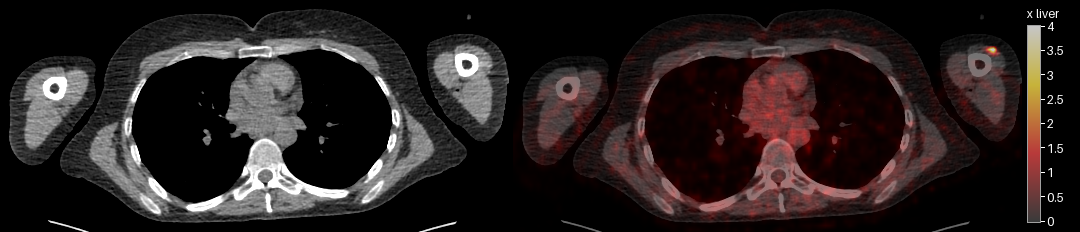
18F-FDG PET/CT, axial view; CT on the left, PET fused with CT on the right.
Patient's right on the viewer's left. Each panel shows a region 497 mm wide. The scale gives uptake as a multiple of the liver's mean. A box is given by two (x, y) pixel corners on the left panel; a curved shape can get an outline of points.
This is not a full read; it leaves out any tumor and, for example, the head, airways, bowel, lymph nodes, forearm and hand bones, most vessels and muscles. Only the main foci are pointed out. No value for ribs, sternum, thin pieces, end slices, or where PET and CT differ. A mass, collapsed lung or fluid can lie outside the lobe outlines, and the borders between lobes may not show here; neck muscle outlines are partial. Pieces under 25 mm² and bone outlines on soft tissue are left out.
Chest.
[{"structure": "lower lobe of the left lung", "location": "(284, 97)-(390, 188)", "uptake": "about 0.2 x liver"}, {"structure": "lower lobe of the right lung", "location": "(132, 106)-(251, 200)", "uptake": "about 0.2 x liver"}, {"structure": "middle lobe of the right lung", "location": "(137, 75)-(228, 127)", "uptake": "about 0.2 x liver"}, {"structure": "upper lobe of the left lung", "location": "(282, 49)-(383, 122)", "uptake": "about 0.2 x liver"}, {"structure": "upper lobe of the right lung", "location": "(152, 57)-(251, 87)", "uptake": "about 0.2 x liver"}, {"structure": "left atrium", "location": "(238, 106)-(280, 131)", "uptake": "about 0.9 x liver"}, {"structure": "right atrium", "location": "(231, 80)-(239, 95)"}, {"structure": "aorta", "location": "(240, 80)-(272, 105) and (275, 125)-(297, 147)", "uptake": "about 0.9 x liver"}, {"structure": "right ventricular outflow tract where it becomes the main pulmonary artery", "location": "(261, 64)-(293, 89)", "uptake": "about 0.5 x liver"}, {"structure": "left paraspinal muscles", "location": "(272, 190)-(308, 208)", "uptake": "about 0.5 x liver"}, {"structure": "right paraspinal muscles", "location": "(226, 192)-(264, 209)", "uptake": "about 0.4 x liver"}, {"structure": "left humerus", "location": "(455, 53)-(478, 76)", "uptake": "about 0.2 x liver"}, {"structure": "right humerus", "location": "(43, 77)-(66, 99)", "uptake": "about 0.3 x liver"}, {"structure": "left scapula", "location": "(363, 182)-(382, 201)"}, {"structure": "right scapula", "location": "(143, 196)-(159, 212)"}, {"structure": "sternum", "location": "(239, 46)-(271, 56)"}, {"structure": "vertebrae (parts of two levels)", "location": "outline (263, 138) (276, 144) (282, 158) (279, 174) (299, 191) (294, 194) (280, 186) (269, 185) (274, 173) (263, 168) (256, 175) (262, 186) (235, 199) (238, 187) (251, 177) (248, 166) (251, 147) and (266, 193)-(271, 211)", "uptake": "about 0.5 x liver"}, {"structure": "right ribs", "location": "(181, 52)-(190, 59) and (132, 80)-(145, 102) and (124, 118)-(131, 135) and (131, 146)-(140, 165) and (243, 167)-(248, 176) and (149, 178)-(170, 200) and (188, 195)-(225, 209)"}, {"structure": "left ribs", "location": "(325, 47)-(356, 62) and (375, 76)-(388, 94) and (392, 110)-(397, 125) and (388, 135)-(394, 151) and (365, 160)-(381, 182) and outline (283, 165) (294, 178) (304, 184) (347, 192) (344, 196) (330, 197) (300, 189) (282, 173)"}]